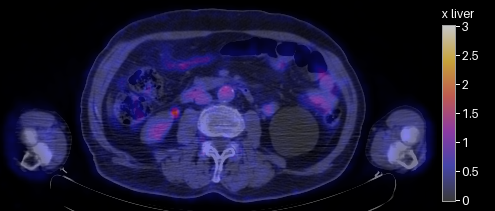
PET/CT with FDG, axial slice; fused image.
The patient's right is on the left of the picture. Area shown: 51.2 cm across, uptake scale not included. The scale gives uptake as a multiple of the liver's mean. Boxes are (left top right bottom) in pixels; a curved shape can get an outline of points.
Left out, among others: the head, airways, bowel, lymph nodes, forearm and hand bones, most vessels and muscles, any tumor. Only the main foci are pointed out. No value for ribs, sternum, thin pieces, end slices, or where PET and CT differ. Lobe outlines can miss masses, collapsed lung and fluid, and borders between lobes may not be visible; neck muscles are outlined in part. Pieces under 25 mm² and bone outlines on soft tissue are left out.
The slice passes through the abdomen.
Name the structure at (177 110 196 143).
Right psoas, mean uptake 0.4 times the liver's.
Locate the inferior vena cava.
At (195 92 211 104).
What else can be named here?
Pancreas: (194 77 210 86)
Liver: (107 97 111 112)
Left psoas: (245 112 259 146); mean uptake 0.3 times the liver's
Right humerus: (24 129 40 149) and (45 147 52 160)
Aorta: (217 86 234 101); mean uptake 0.9 times the liver's
Left humerus: (387 149 391 156)
Right kidney: (140 110 172 144)
Right deep back muscles: (164 154 211 186); mean uptake 0.4 times the liver's
Vertebrae (parts of two levels): (198 106 243 137) and (201 142 209 153) and (232 143 237 149) and outline 208,147 212,147 219,155 228,148 233,149 234,152 222,162 217,182 212,180 216,164 213,157 206,154
Left deep back muscles: (224 154 270 189); mean uptake 0.3 times the liver's